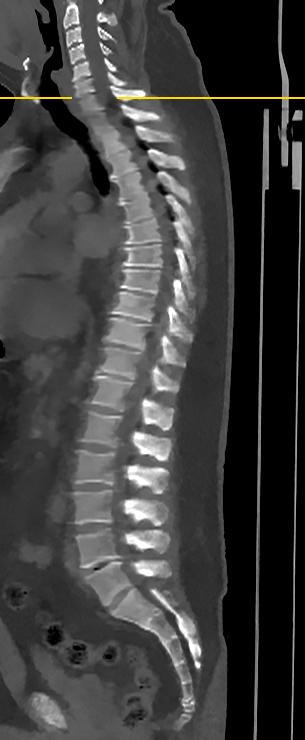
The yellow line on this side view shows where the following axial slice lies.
Level: C7.
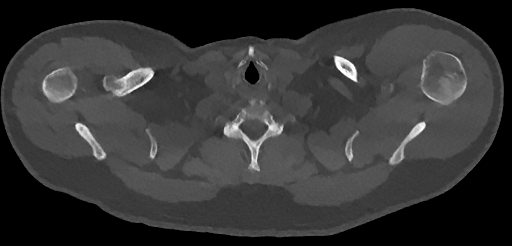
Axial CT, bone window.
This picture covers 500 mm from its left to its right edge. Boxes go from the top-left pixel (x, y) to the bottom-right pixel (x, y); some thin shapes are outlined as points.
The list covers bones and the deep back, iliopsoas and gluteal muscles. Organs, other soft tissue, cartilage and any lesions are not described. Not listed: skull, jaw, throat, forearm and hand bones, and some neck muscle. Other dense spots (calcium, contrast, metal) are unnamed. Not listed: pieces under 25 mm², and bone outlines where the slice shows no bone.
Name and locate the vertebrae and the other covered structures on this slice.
| Structure | Location |
|---|---|
| C7 vertebra | outline (244, 107) (250, 110) (263, 108) (274, 116) (276, 122) (287, 115) (294, 118) (294, 121) (283, 124) (283, 132) (278, 137) (263, 142) (255, 158) (240, 138) (232, 140) (227, 135) (237, 128) (255, 145) (269, 129) (268, 124) (258, 121) (236, 126) (232, 121) |
| left clavicle | (330, 53) to (355, 78) |
| right clavicle | (104, 64) to (157, 95) |
| left humerus | (419, 50) to (467, 106) |
| right humerus | (40, 58) to (79, 106) |
| left scapula | outline (416, 122) (424, 122) (423, 131) (404, 145) (400, 163) (388, 167) (388, 159) and (387, 78) to (421, 104) and (347, 136) to (357, 163) |
| right scapula | outline (78, 122) (89, 128) (108, 156) (108, 161) (96, 158) (92, 145) (77, 131) (75, 125) and (149, 139) to (155, 161) |
| left deep back muscles (part) | (261, 139) to (294, 176) |
| right deep back muscles (part) | (212, 142) to (245, 175) |